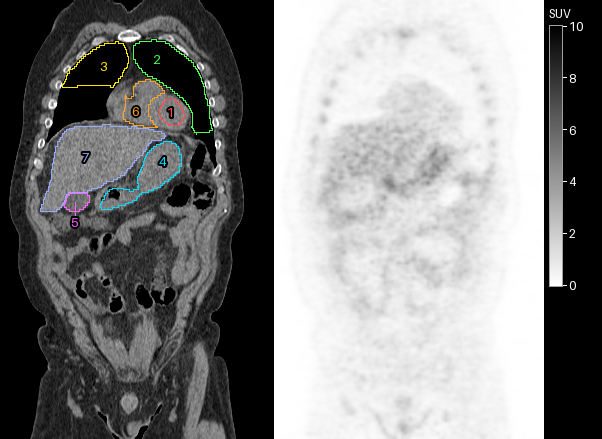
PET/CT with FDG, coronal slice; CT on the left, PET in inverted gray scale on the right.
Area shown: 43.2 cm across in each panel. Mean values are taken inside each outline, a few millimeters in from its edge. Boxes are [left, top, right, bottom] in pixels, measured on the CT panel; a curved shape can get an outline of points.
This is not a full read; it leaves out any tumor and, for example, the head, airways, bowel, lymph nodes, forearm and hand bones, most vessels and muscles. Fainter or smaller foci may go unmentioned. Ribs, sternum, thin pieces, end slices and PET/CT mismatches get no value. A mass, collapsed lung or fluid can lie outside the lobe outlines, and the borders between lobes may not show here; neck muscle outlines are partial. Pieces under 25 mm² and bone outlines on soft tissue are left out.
The plane lies in the front part of the trunk.
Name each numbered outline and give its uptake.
1: left ventricle, mean SUV 1.4
2: upper lobe of the left lung, mean SUV 0.4
3: upper lobe of the right lung, mean SUV 0.4
4: stomach with its contents, mean SUV 2.8; in or next to it: SUV up to 5.0 here
5: gallbladder, mean SUV 1.2
6: right ventricle, mean SUV 1.5
7: liver, mean SUV 2.3
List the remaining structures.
Lower lobe of the left lung: [194, 131, 214, 158]
Lower lobe of the right lung: outline 57,116 72,116 73,118 82,119 63,125 48,138 53,120
Middle lobe of the right lung: [54, 86, 112, 119]; mean SUV 0.4
Heart muscle: [149, 94, 190, 130]; mean SUV 1.2
Right atrium: [105, 84, 124, 119]; mean SUV 1.3
Sternum: [118, 30, 139, 40]
Right ribs: [76, 53, 82, 59] and [63, 66, 70, 72] and [55, 81, 61, 89] and [48, 99, 56, 108] and [44, 118, 51, 127] and [38, 139, 43, 147] and [34, 158, 39, 162]
Left ribs: [165, 36, 173, 40] and [177, 47, 184, 52] and [196, 64, 203, 68] and [204, 81, 209, 89] and [208, 98, 214, 106] and [212, 118, 217, 127] and [215, 141, 220, 147] and [213, 163, 220, 173]